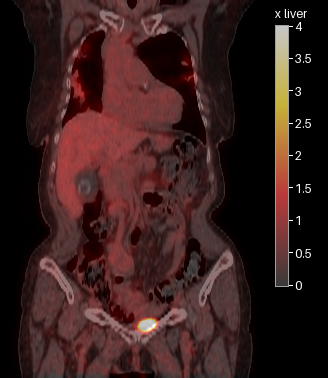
FDG PET/CT, coronal reformat; fused image.
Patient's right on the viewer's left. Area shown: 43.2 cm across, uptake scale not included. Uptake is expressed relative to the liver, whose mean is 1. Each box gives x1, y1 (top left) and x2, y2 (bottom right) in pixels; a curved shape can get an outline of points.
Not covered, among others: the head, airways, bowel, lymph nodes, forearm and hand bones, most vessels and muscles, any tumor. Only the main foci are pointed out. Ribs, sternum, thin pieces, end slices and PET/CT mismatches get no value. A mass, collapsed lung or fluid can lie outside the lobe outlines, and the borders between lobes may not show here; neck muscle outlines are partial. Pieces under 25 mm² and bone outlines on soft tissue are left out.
The plane lies in the front part of the trunk.
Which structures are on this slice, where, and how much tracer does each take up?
The bladder is at x1=127 y1=316 x2=156 y2=327, peak above the display maximum of 4 x liver. Gallbladder x1=76 y1=166 x2=97 y2=199: about 0.3 x liver. The liver is at x1=55 y1=112 x2=151 y2=218, here 1.0 times the whole liver's mean. The lower lobe of the left lung is at outline 172,125 203,125 204,143 201,136 196,136 195,133 191,133 190,130 184,130 183,127 172,127. Upper lobe of the left lung outline 158,34 176,34 186,47 187,52 182,53 180,61 181,65 188,71 182,71 179,77 171,77 170,80 172,84 189,84 190,93 195,94 201,124 179,124 186,105 183,94 179,93 176,86 172,86 171,83 165,83 164,80 159,80 155,74 152,74 147,59 141,58 139,55 138,47 148,41 149,37 157,37: about 0.2 x liver. Pancreas, x1=105 y1=153 x2=156 y2=199, about 0.6 x liver. Stomach with its contents x1=149 y1=134 x2=171 y2=152: about 0.6 x liver. Left lobe of the thyroid at x1=131 y1=0 x2=144 y2=15. Right lobe of the thyroid at x1=117 y1=0 x2=130 y2=15. Heart muscle, outline 157,84 162,84 163,87 172,87 172,90 177,91 182,100 181,118 177,124 172,124 171,127 145,127 134,115 134,109 137,109 145,119 149,119 150,122 157,122 158,125 163,125 164,122 171,122 172,119 176,118 178,115 178,100 168,90 157,90 152,96 145,96 149,87 156,87, about 0.6 x liver. Right atrium, x1=101 y1=84 x2=131 y2=121, about 0.8 x liver. The left ventricle is at x1=134 y1=91 x2=177 y2=124, about 0.7 x liver. Right ventricle at x1=127 y1=116 x2=142 y2=127. The aorta is at x1=106 y1=44 x2=133 y2=102, about 0.8 x liver. Left external iliac or femoral artery at x1=175 y1=294 x2=179 y2=302. Right external iliac or femoral artery at x1=89 y1=297 x2=94 y2=305. The left external iliac or femoral vein is at x1=172 y1=300 x2=177 y2=308. Right external iliac or femoral vein at x1=93 y1=303 x2=100 y2=308. Portal or splenic vein: x1=95 y1=153 x2=120 y2=165. The pulmonary artery is at x1=124 y1=59 x2=147 y2=80, about 0.7 x liver. Left gluteus medius x1=221 y1=272 x2=236 y2=315: about 0.3 x liver. Right gluteus medius, x1=32 y1=281 x2=49 y2=315, about 0.4 x liver. The left gluteus minimus is at x1=210 y1=278 x2=222 y2=315, about 0.3 x liver. Right gluteus minimus x1=46 y1=272 x2=61 y2=308: about 0.4 x liver. Left iliopsoas muscle, outline 208,272 208,277 200,287 197,297 197,311 190,311 189,308 182,305 180,297 189,290 189,287 204,278 and x1=195 y1=322 x2=212 y2=340, about 0.3 x liver. Right iliopsoas muscle x1=59 y1=322 x2=78 y2=340 and x1=69 y1=281 x2=87 y2=311: about 0.5 x liver. Left acetabulum and pubis outline 172,309 184,309 185,318 182,318 181,321 175,321 174,324 163,324 159,330 156,330 155,333 148,337 146,343 139,343 138,331 145,331 146,328 151,328 156,322 164,319: about 0.6 x liver. Left iliac bone outline 227,250 231,253 232,265 222,268 215,275 209,293 206,294 204,305 200,305 200,291 210,277 211,272 214,271 216,262 219,261 222,253 226,253: about 0.3 x liver. Right acetabulum and pubis, outline 86,309 102,309 106,316 109,316 122,328 127,328 128,331 135,331 135,343 128,343 118,330 114,330 111,324 99,324 98,321 91,321 85,315, about 0.4 x liver. Right iliac bone outline 45,256 55,262 66,283 71,287 72,302 68,302 64,287 60,286 57,278 50,271 41,268 40,262: about 0.5 x liver. The left clavicle is at x1=142 y1=16 x2=160 y2=33, about 0.5 x liver. Right clavicle: x1=101 y1=12 x2=123 y2=33. Right ribs at x1=96 y1=25 x2=105 y2=30 and x1=81 y1=37 x2=84 y2=43 and x1=73 y1=50 x2=77 y2=55 and x1=68 y1=66 x2=71 y2=71 and x1=67 y1=78 x2=69 y2=90 and x1=66 y1=94 x2=69 y2=102 and x1=61 y1=109 x2=65 y2=118 and x1=54 y1=134 x2=58 y2=143 and x1=51 y1=162 x2=54 y2=171. Left ribs: x1=183 y1=37 x2=186 y2=46 and x1=191 y1=56 x2=193 y2=65 and x1=194 y1=75 x2=196 y2=83 and x1=197 y1=91 x2=199 y2=99 and x1=198 y1=103 x2=202 y2=108 and x1=202 y1=116 x2=206 y2=127 and x1=207 y1=147 x2=209 y2=161.
On PET there is increased uptake at x1=137 y1=319 x2=156 y2=330, in or next to the bladder (peak above the display maximum of 4 x liver).